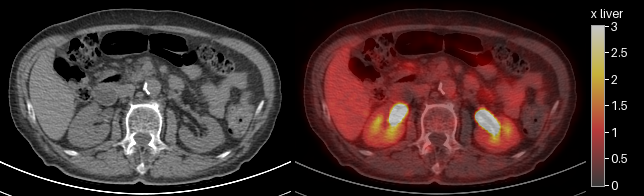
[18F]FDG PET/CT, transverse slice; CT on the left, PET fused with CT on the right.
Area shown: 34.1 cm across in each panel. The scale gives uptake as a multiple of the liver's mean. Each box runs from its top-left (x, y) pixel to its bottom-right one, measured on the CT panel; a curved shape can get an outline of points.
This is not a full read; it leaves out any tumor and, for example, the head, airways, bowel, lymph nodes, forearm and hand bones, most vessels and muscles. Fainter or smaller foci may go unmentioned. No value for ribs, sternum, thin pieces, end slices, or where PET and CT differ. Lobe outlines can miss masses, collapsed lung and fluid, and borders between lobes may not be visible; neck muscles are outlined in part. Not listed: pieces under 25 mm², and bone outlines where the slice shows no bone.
The slice passes through the abdomen.
Structures:
- Left kidney: (178, 116) to (223, 152); mean uptake 1.2 times the liver's
- Right kidney: (68, 104) to (109, 147); mean uptake 1.5 times the liver's
- Liver: (30, 49) to (75, 139); here 1.0 times the whole liver's mean
- Pancreas: (126, 64) to (143, 81)
- Aorta: (144, 78) to (161, 95); mean uptake 0.8 times the liver's
- Inferior vena cava: (117, 84) to (134, 97)
- Left deep back muscles: (149, 151) to (203, 176); mean uptake 0.4 times the liver's
- Right deep back muscles: (81, 150) to (136, 173); mean uptake 0.4 times the liver's
- Left psoas: (166, 112) to (175, 142)
- Right psoas: (112, 116) to (120, 139)
- Vertebrae (parts of two levels): (114, 104) to (168, 153) and (137, 164) to (143, 172); mean uptake 0.6 times the liver's
- Right ribs: (28, 103) to (33, 118) and (65, 150) to (77, 154)
- Left ribs: (258, 103) to (262, 111) and (219, 151) to (229, 157)
Increased uptake in or close to the left kidney lies at (180, 109) to (205, 138); peak above 3 times the liver's mean, the top of the scale. Increased uptake in or close to the right kidney lies at (93, 103) to (112, 132); peak above 3 times the liver's mean, the top of the scale.